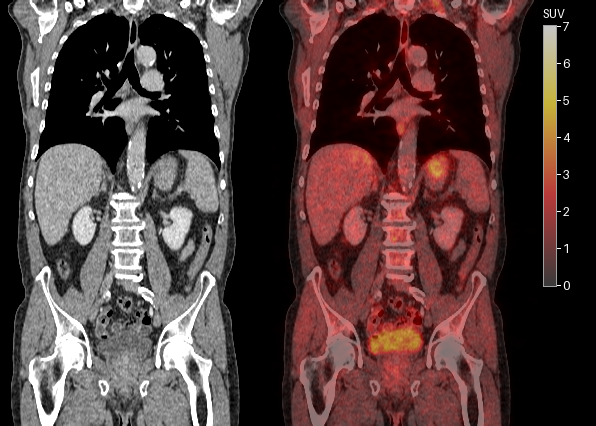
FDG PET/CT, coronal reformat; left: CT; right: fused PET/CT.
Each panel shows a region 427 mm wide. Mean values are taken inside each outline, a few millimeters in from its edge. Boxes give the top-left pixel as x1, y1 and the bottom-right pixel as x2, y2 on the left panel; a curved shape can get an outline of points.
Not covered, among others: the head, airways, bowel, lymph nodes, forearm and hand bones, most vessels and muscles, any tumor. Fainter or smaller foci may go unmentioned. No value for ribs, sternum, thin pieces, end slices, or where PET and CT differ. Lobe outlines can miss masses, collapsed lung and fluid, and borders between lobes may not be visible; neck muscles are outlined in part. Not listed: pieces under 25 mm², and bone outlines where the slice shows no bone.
The plane lies in the middle of the trunk.
On this slice:
Left adrenal gland: x1=152 y1=188 x2=160 y2=198
Right adrenal gland: x1=95 y1=173 x2=106 y2=196
Urinary bladder: x1=97 y1=330 x2=150 y2=356; peak SUV 4.4 in this picture
Left kidney: x1=163 y1=206 x2=191 y2=249; SUVmean 1.7, similar to the liver
Right kidney: x1=72 y1=206 x2=94 y2=245; SUVmean 1.9, similar to the liver
Liver: x1=34 y1=143 x2=101 y2=245; SUVmean 2.0
Left lower lobe: x1=146 y1=103 x2=219 y2=168; SUVmean 0.4, well below the liver
Right lower lobe: x1=36 y1=101 x2=125 y2=170 and x1=104 y1=99 x2=117 y2=110; SUVmean 0.4, well below the liver
Right middle lobe: x1=48 y1=96 x2=90 y2=102
Left upper lobe: x1=139 y1=15 x2=209 y2=110; SUVmean 0.4, well below the liver
Right upper lobe: x1=48 y1=13 x2=127 y2=100; SUVmean 0.4, well below the liver
Spleen: x1=178 y1=150 x2=218 y2=211; SUVmean 1.6, below the liver
Stomach: x1=154 y1=156 x2=176 y2=189; SUVmean 2.9; in or next to it: peak SUV 4.4 in this picture
Left atrium: x1=115 y1=101 x2=140 y2=119; SUVmean 1.6, below the liver
Aorta: x1=126 y1=128 x2=144 y2=189 and x1=137 y1=47 x2=155 y2=63; SUVmean 1.4, below the liver
Left iliac artery: x1=138 y1=287 x2=157 y2=309; SUVmean 1.2, below the liver
Right iliac artery: x1=100 y1=298 x2=103 y2=301
Left iliac vein: x1=153 y1=312 x2=160 y2=326 and x1=133 y1=287 x2=138 y2=292; SUVmean 1.1, below the liver
Right iliac vein: x1=89 y1=302 x2=97 y2=320
Pulmonary artery: x1=142 y1=71 x2=162 y2=91; SUVmean 1.6, below the liver
Left gluteus medius: x1=207 y1=289 x2=221 y2=348; SUVmean 1.4
Right gluteus medius: x1=20 y1=281 x2=43 y2=359; SUVmean 1.6
Left gluteus minimus: x1=193 y1=304 x2=209 y2=352; SUVmean 1.2
Right gluteus minimus: x1=37 y1=298 x2=54 y2=352; SUVmean 1.3
Left iliopsoas: outline 148,221 151,221 157,249 160,251 167,268 169,296 180,295 181,297 186,297 198,278 200,283 199,294 195,301 169,322 163,322 149,282 145,237; SUVmean 1.2
Right iliopsoas: outline 101,221 105,221 108,229 104,269 96,296 92,300 83,320 79,322 53,299 49,281 52,280 53,286 59,295 64,295 70,289 81,290 82,266 95,238 100,232; SUVmean 1.1
Left ilium and acetabulum: outline 203,270 207,270 214,280 193,319 190,328 190,344 175,342 169,346 163,354 162,352 160,353 160,365 156,367 156,347 158,346 161,332 170,321 176,319 178,315 185,312 196,301 201,290 201,274; SUVmean 1.4
Left inferior pubic (ischiopubic) ramus: x1=139 y1=379 x2=147 y2=397; SUVmean 1.0
Right ilium and acetabulum: outline 43,266 47,266 49,270 47,288 50,296 62,310 80,323 86,336 91,360 89,367 86,365 86,358 82,356 81,351 76,346 73,344 57,344 55,341 57,327 54,315 46,299 41,281 35,279; SUVmean 1.4
Right inferior pubic (ischiopubic) ramus: x1=98 y1=379 x2=108 y2=395
Left clavicle: x1=181 y1=0 x2=188 y2=7
Right clavicle: x1=73 y1=0 x2=83 y2=7
Left femur: x1=163 y1=342 x2=212 y2=425; SUVmean 0.7
Right femur: x1=29 y1=342 x2=83 y2=425; SUVmean 0.7
Left humerus: x1=210 y1=0 x2=239 y2=18; SUVmean 0.6
Right humerus: x1=30 y1=0 x2=56 y2=16; SUVmean 0.8
Left scapula: x1=212 y1=15 x2=224 y2=23 and x1=197 y1=0 x2=203 y2=5
Right scapula: x1=38 y1=11 x2=57 y2=42 and x1=31 y1=68 x2=37 y2=106 and x1=65 y1=2 x2=71 y2=12; SUVmean 1.6
Vertebrae (parts of 7 levels): x1=123 y1=0 x2=143 y2=8 and x1=130 y1=11 x2=134 y2=12 and x1=113 y1=193 x2=130 y2=198 and x1=112 y1=203 x2=137 y2=220 and x1=112 y1=227 x2=141 y2=245 and x1=112 y1=250 x2=141 y2=267 and x1=116 y1=274 x2=139 y2=280; SUVmean 2.2
Right ribs: x1=91 y1=9 x2=102 y2=14 and x1=73 y1=21 x2=85 y2=25 and x1=60 y1=36 x2=66 y2=42 and x1=53 y1=53 x2=57 y2=57 and x1=48 y1=68 x2=52 y2=72 and x1=45 y1=83 x2=49 y2=91 and x1=42 y1=99 x2=47 y2=110 and x1=39 y1=120 x2=44 y2=132 and x1=31 y1=145 x2=37 y2=159 and x1=28 y1=176 x2=31 y2=185 and x1=29 y1=210 x2=33 y2=219
Left ribs: x1=164 y1=13 x2=174 y2=18 and x1=184 y1=24 x2=193 y2=29 and x1=200 y1=41 x2=207 y2=48 and x1=205 y1=54 x2=209 y2=61 and x1=207 y1=69 x2=211 y2=76 and x1=210 y1=84 x2=213 y2=93 and x1=211 y1=105 x2=216 y2=115 and x1=214 y1=126 x2=219 y2=138 and x1=220 y1=152 x2=223 y2=160 and x1=221 y1=180 x2=224 y2=189 and x1=218 y1=214 x2=223 y2=222
On PET there is increased uptake at x1=100 y1=343 x2=106 y2=350, x1=108 y1=332 x2=130 y2=350 and x1=131 y1=330 x2=141 y2=335, in or next to the urinary bladder (highest among them: peak SUV 4.4 in this picture).
A focus of increased uptake lies in the lower neck, left of the midline, at x1=161 y1=0 x2=168 y2=7; peak SUV 3.3 in this picture.